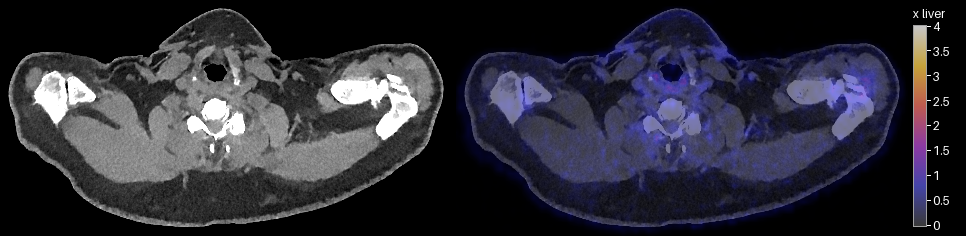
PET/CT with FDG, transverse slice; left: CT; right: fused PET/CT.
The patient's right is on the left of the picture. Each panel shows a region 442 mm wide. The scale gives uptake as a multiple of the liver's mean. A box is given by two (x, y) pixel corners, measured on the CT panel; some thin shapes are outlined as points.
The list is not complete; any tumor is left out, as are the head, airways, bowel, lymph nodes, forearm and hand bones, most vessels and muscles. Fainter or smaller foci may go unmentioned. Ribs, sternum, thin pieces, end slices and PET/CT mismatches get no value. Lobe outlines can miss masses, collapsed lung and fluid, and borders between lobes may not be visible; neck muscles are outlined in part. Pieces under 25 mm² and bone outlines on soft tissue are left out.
Level of the middle cervical spine.
Left deep back muscles (part) (229, 136)-(256, 160): mean uptake 0.3 times the liver's. The right deep back muscles (part) are at (181, 139)-(203, 157), mean uptake 0.5 times the liver's. Left clavicle (327, 78)-(376, 103): mean uptake 0.3 times the liver's. Right clavicle, (67, 75)-(100, 103), mean uptake 0.4 times the liver's. The left scapula is at (374, 75)-(418, 143), mean uptake 0.5 times the liver's. The right scapula is at (30, 72)-(68, 134), mean uptake 0.3 times the liver's. Cervical vertebrae (parts of two levels) at (203, 99)-(226, 118) and (215, 110)-(243, 138) and (187, 116)-(208, 132) and (211, 144)-(214, 152).